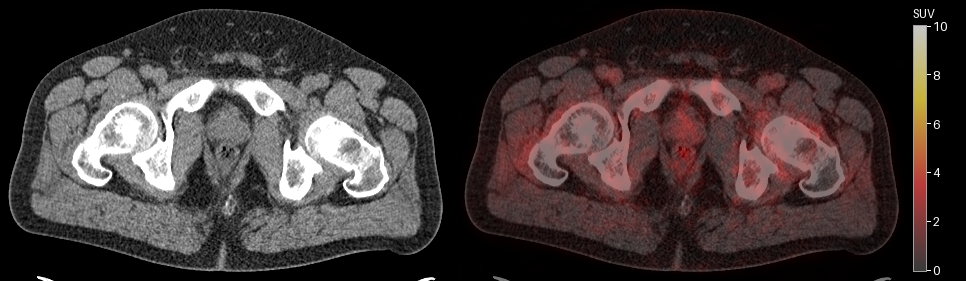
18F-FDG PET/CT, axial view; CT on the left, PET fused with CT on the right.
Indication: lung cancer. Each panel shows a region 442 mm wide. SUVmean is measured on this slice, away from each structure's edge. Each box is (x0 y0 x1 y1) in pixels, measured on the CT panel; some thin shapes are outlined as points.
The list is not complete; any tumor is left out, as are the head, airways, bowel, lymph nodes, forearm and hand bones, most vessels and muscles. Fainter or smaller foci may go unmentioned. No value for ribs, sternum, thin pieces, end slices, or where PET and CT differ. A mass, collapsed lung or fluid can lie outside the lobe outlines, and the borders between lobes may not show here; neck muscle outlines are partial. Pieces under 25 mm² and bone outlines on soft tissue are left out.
Pelvic level.
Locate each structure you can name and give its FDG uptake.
The left femoral artery is at (316 74 328 87). The right femoral artery is at (141 65 152 78). Left femoral vein: (301 77 317 92). Right femoral vein: (153 68 166 84). The left gluteus maximus is at (245 185 415 250), SUVmean 0.6. The right gluteus maximus is at (35 174 201 250), SUVmean 0.7. The right gluteus medius is at (48 126 71 170), SUVmean 1.5. The left iliopsoas is at (326 82 368 130), SUVmean 0.8. The right iliopsoas is at (105 70 141 95), SUVmean 0.6. The left ischium is at (279 140 321 199), SUVmean 1.4. The left pubic bone is at (235 79 283 115), SUVmean 1.7. Right acetabulum, superior pubic ramus and ischium, outline 202,79 211,79 221,85 215,86 198,109 172,114 174,136 169,165 174,187 171,190 153,187 145,181 144,173 133,161 133,156 165,138 167,128 162,108 176,94, SUVmean 1.3. The left femur is at (303 114 387 197), SUVmean 0.9. Right femur, (73 101 158 185), SUVmean 0.9.